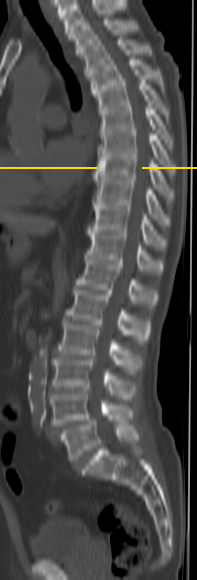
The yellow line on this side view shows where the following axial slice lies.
The line crosses the T8 vertebral body.
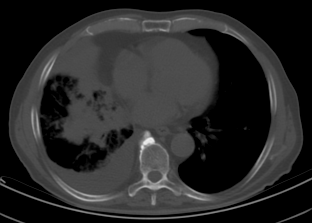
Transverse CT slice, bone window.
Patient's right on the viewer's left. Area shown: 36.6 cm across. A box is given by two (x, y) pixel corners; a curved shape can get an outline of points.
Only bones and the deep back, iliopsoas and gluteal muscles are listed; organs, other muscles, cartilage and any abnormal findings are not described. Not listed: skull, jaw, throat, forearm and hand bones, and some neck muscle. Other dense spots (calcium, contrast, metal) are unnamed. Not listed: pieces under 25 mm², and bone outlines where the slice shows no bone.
| Structure | Location |
|---|---|
| part of T7 | (151, 194)-(155, 204) |
| T8 vertebra | (128, 142)-(180, 196) |
| left 5th rib | (223, 27)-(247, 43) |
| left 6th rib | (268, 77)-(276, 113) |
| left 7th rib | outline (271, 139) (273, 141) (268, 154) (256, 172) (246, 182) (265, 145) |
| left 8th rib | outline (171, 171) (185, 186) (209, 196) (209, 199) (200, 200) (185, 194) (181, 185) (177, 181) (170, 179) (169, 174) |
| right 5th rib | (81, 28)-(90, 34) |
| right 6th rib | (39, 55)-(56, 85) |
| right 7th rib | (31, 108)-(40, 142) |
| right 8th rib | outline (54, 176) (74, 190) (86, 195) (117, 196) (99, 201) (83, 200) (60, 186) |
| sternum | (142, 20)-(171, 31) |
| left deep back muscles | (158, 191)-(183, 204) |
| right deep back muscles | (122, 191)-(149, 204) |